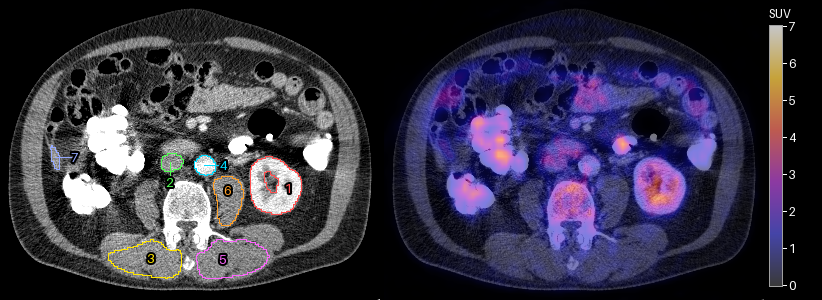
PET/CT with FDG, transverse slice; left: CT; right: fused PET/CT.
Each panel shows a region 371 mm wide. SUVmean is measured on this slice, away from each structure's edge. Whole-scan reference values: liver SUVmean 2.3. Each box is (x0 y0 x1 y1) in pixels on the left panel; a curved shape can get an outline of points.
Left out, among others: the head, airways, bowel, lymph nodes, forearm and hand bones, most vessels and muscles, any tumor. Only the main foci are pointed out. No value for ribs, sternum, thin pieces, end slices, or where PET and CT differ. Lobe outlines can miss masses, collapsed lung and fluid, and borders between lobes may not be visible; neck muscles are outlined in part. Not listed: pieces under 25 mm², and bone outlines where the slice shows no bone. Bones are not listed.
Abdominal level.
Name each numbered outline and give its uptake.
1: left kidney, SUVmean about 3.0, above the liver
2: inferior vena cava, SUVmean about 2.2, similar to the liver
3: right deep back muscles, SUVmean about 0.5
4: aorta, SUVmean about 1.9, below the liver
5: left deep back muscles, SUVmean about 0.7
6: left psoas, SUVmean about 0.7
7: liver
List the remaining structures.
Right psoas: (134 182 158 226); SUVmean about 0.7
Increased uptake in or close to the left kidney lies at (266 179 282 202); peak SUV 4.8 in this picture.